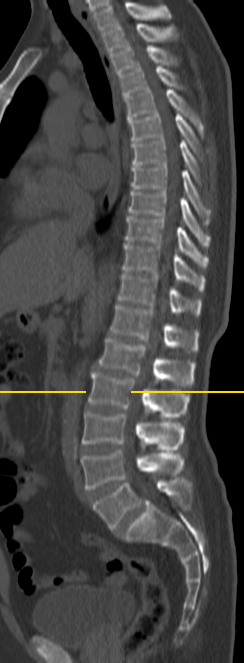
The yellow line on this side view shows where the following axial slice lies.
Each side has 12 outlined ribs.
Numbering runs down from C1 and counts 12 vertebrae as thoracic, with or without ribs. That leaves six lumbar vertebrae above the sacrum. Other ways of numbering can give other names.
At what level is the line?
The slice is at L3.
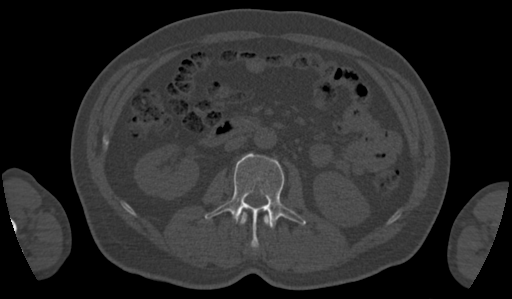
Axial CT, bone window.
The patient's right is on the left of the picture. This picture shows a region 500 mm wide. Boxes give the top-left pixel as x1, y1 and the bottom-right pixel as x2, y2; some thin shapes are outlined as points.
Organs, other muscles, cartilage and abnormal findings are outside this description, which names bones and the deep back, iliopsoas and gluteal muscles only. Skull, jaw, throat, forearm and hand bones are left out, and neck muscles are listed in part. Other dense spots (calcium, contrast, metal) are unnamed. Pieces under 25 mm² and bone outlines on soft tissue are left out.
[{"structure": "part of L2", "location": "x1=241 y1=213 x2=247 y2=222 and x1=264 y1=216 x2=270 y2=222"}, {"structure": "L3 vertebra", "location": "outline 248,153 265,155 279,163 283,173 279,202 305,221 298,223 280,215 271,226 268,210 260,209 256,215 257,246 254,248 251,245 254,232 250,208 241,209 237,220 230,211 208,219 204,217 232,199 235,166"}, {"structure": "left 12th rib", "location": "x1=388 y1=209 x2=402 y2=223"}, {"structure": "right 11th rib", "location": "x1=103 y1=135 x2=108 y2=148"}, {"structure": "right 12th rib", "location": "x1=120 y1=200 x2=134 y2=214"}, {"structure": "left deep back muscles", "location": "x1=261 y1=224 x2=337 y2=269"}, {"structure": "right deep back muscles", "location": "x1=171 y1=218 x2=248 y2=265"}, {"structure": "left psoas", "location": "x1=288 y1=164 x2=303 y2=206"}, {"structure": "right psoas", "location": "x1=206 y1=170 x2=227 y2=202"}]